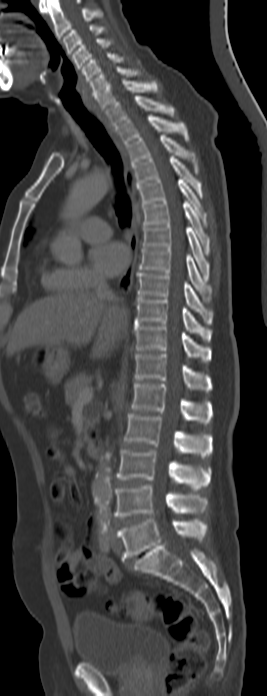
CT, side view through the middle of the spine, bone window.
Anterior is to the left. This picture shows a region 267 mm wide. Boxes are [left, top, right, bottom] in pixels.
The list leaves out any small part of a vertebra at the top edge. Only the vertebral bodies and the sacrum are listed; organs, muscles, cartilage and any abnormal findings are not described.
The vertebral bodies shown are:
- C2: [46, 0, 71, 38] (cut by the top edge)
- C3: [65, 33, 80, 48]
- C4: [73, 48, 87, 63]
- C5: [83, 62, 98, 76]
- C6: [92, 77, 106, 91]
- C7: [96, 91, 113, 104]
- T1: [107, 105, 123, 122]
- T2: [117, 123, 136, 140]
- T3: [127, 142, 148, 161]
- T4: [135, 162, 156, 182]
- T5: [140, 183, 164, 203]
- T6: [144, 204, 169, 224]
- T7: [144, 228, 170, 245]
- T8: [141, 252, 170, 271]
- T9: [140, 276, 169, 296]
- T10: [137, 300, 167, 321]
- T11: [137, 327, 166, 347]
- T12: [135, 354, 166, 377]
- L1: [134, 384, 165, 410]
- L2: [126, 414, 159, 443]
- L3: [119, 450, 155, 479]
- L4: [117, 486, 153, 515]
- L5: [120, 519, 159, 554]
- Sacrum and coccyx: [134, 543, 231, 674]